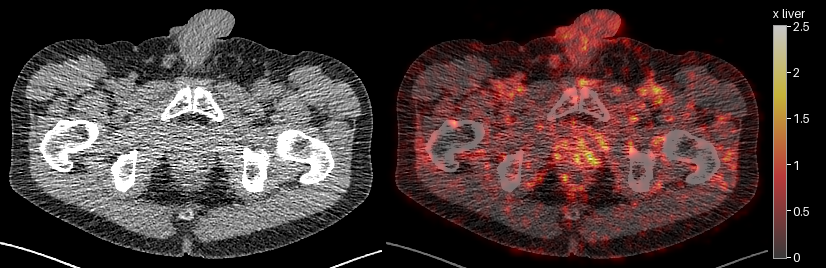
[18F]FDG PET/CT, transverse slice; CT on the left, PET fused with CT on the right.
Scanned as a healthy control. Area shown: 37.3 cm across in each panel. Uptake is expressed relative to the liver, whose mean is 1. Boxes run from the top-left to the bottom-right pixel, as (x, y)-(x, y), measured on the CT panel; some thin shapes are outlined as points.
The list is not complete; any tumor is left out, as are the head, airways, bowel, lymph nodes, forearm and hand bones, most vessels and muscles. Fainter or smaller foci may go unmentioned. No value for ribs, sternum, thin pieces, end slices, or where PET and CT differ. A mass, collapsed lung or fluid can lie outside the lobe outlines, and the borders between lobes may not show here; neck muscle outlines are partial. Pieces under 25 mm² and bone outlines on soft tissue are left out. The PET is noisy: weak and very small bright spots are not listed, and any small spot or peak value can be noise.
The slice passes through the pelvis.
The left femoral artery is at (273, 85)-(281, 93). The left femoral vein is at (253, 80)-(269, 98). Left gluteus maximus (199, 179)-(343, 240): mean uptake 0.2 times the liver's. Right gluteus maximus, outline (41, 170) (61, 176) (84, 177) (119, 199) (161, 208) (169, 221) (169, 232) (163, 236) (147, 235) (62, 200) (39, 184) (37, 173), mean uptake 0.2 times the liver's. The left iliopsoas is at (278, 91)-(310, 124), mean uptake 0.4 times the liver's. Right iliopsoas, (79, 91)-(107, 115), mean uptake 0.3 times the liver's. Left ischium (242, 147)-(269, 192): mean uptake 0.2 times the liver's. Left pubic bone, (193, 85)-(223, 121), mean uptake 0.4 times the liver's. Right ischium, (111, 150)-(137, 192), mean uptake 0.3 times the liver's. Right pubic bone, (161, 87)-(190, 121), mean uptake 0.5 times the liver's. The coccyx or lowest sacrum is at (181, 210)-(192, 218). The left femur is at (275, 129)-(334, 184), mean uptake 0.1 times the liver's. Right femur, (39, 119)-(98, 171), mean uptake 0.1 times the liver's.